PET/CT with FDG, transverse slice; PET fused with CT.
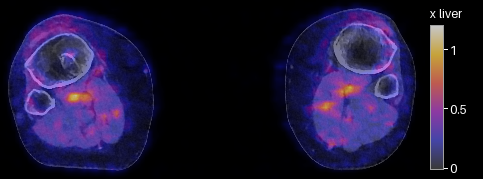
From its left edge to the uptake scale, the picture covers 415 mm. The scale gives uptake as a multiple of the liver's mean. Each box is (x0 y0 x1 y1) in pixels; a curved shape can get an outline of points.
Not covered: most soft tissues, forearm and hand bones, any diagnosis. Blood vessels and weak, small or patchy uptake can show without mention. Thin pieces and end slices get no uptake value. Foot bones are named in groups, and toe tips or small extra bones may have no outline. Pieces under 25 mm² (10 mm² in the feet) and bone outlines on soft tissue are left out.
Knee region.
On this slice:
Left fibula: (375 74 397 98); mean uptake 0.1 times the liver's
Right fibula: (26 90 53 115); mean uptake 0.2 times the liver's
Left tibia: (334 23 396 73); mean uptake 0.1 times the liver's
Right tibia: (25 33 92 89); mean uptake 0.1 times the liver's